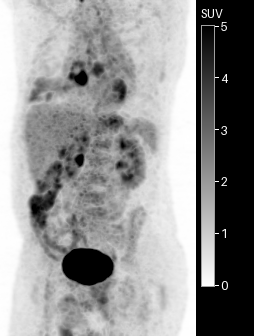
FDG PET maximum intensity projection (MIP), seen from 35° left of the front (left anterior oblique), shoulders to thighs, in inverted gray scale.
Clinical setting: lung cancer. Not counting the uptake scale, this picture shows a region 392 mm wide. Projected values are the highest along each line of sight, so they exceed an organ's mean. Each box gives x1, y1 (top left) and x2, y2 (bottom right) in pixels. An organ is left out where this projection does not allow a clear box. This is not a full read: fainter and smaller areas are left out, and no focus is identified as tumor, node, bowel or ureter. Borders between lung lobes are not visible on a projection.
Liver x1=21 y1=102 x2=105 y2=198: projected value about SUV 2.3. Spleen, x1=115 y1=115 x2=160 y2=156, projected value about SUV 1.9. Right kidney, x1=52 y1=125 x2=94 y2=192, peak above SUV 5, the top of the scale. Left kidney x1=104 y1=133 x2=147 y2=198: peak above SUV 5, the top of the scale. The urinary bladder is at x1=59 y1=248 x2=116 y2=288, peak above SUV 5, the top of the scale.
Increased uptake in the chest covers x1=66 y1=55 x2=118 y2=87 (peak above SUV 5, the top of the scale). There is a focus of increased uptake in the chest, near the midline (peak SUV 3.6 in this picture), at x1=84 y1=38 x2=96 y2=57. There is a focus of increased uptake in the chest, right of the midline (peak SUV 3.4 in this picture), at x1=28 y1=79 x2=49 y2=102. Focal uptake in the chest, right of the midline, at x1=53 y1=83 x2=68 y2=90: peak SUV 3.3 in this picture.
There is also increased uptake at x1=30 y1=191 x2=56 y2=227 and x1=52 y1=163 x2=62 y2=171 on this projection (brightest of these: peak above SUV 5, the top of the scale).